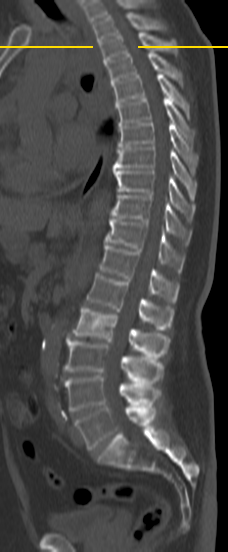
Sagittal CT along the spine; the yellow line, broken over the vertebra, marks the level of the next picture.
The line crosses the T3 vertebral body.
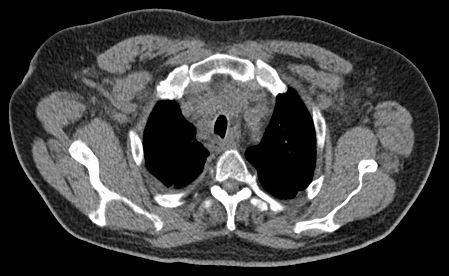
Transverse CT slice, soft-tissue window.
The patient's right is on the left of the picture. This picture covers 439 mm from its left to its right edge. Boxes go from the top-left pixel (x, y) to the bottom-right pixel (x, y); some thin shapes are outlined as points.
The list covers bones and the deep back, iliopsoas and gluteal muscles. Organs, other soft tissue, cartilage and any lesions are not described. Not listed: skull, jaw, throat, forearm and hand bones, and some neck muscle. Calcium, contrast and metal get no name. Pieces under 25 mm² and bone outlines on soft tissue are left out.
T3 vertebra at (215, 150) to (250, 181) and outline (212, 192) (223, 192) (227, 196) (250, 193) (248, 197) (241, 198) (234, 207) (234, 229) (227, 227) (226, 208). Part of T4: (252, 199) to (266, 209) and (240, 188) to (250, 194) and (212, 187) to (222, 192). The left 1st rib is at (262, 63) to (285, 95). Left 2nd rib at (313, 110) to (324, 147). Left 3rd rib: (306, 177) to (322, 198). The left 4th rib is at (249, 177) to (282, 210). The right 1st rib is at (157, 68) to (182, 99). Right 2nd rib: (131, 133) to (142, 164). Right 3rd rib at (156, 194) to (182, 206). Sternum: (190, 54) to (253, 81). Left scapula at outline (362, 160) (373, 160) (376, 168) (362, 176) (359, 190) (333, 215) (338, 226) (333, 230) (309, 228) (297, 231) (298, 222) (324, 217) (358, 187) (358, 166). Right scapula: outline (78, 140) (84, 142) (96, 157) (102, 184) (160, 218) (162, 224) (159, 228) (145, 214) (135, 211) (121, 199) (106, 205) (105, 224) (100, 225) (91, 218) (90, 214) (97, 209) (100, 199) (90, 183) (88, 169) (69, 151). Left deep back muscles: (237, 202) to (265, 227). The right deep back muscles are at (191, 202) to (225, 229).